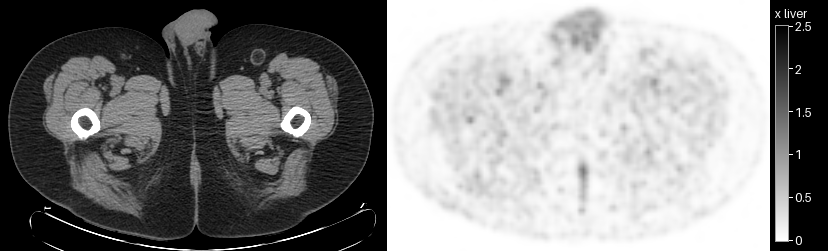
PET/CT with FDG, axial view; CT on the left, PET in inverted gray scale on the right.
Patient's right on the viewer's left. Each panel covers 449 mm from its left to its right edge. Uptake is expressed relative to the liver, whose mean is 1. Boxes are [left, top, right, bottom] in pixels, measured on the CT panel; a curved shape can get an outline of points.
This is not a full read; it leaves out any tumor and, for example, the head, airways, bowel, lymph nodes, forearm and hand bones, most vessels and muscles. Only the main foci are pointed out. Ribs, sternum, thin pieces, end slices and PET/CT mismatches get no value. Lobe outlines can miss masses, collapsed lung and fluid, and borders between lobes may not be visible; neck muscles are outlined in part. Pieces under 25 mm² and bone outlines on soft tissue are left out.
Level of the upper thighs, below the pelvic bones.
Anatomy and uptake:
- Left gluteus maximus: [270, 152, 306, 196]; about 0.3 x liver
- Right gluteus maximus: [71, 155, 135, 209]; about 0.3 x liver
- Left femur: [281, 107, 310, 136]; about 0.3 x liver
- Right femur: [71, 108, 99, 138]; about 0.4 x liver